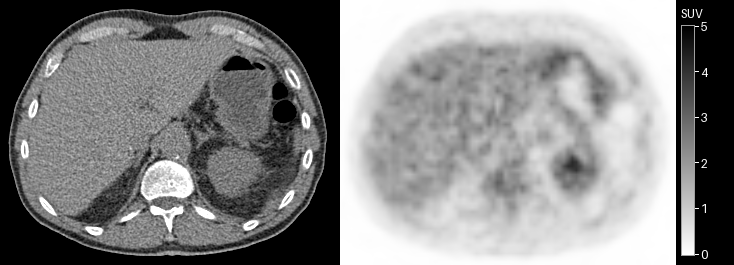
[18F]FDG PET/CT, axial slice; left: CT; right: PET, darker meaning more uptake.
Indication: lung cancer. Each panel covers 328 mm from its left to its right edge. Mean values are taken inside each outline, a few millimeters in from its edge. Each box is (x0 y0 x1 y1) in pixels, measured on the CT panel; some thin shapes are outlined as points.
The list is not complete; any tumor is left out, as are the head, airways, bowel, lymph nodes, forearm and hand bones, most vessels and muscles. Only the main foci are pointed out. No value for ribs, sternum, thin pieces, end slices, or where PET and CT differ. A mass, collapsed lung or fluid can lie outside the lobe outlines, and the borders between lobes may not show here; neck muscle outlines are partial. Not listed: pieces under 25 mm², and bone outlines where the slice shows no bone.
The slice passes through the abdomen.
Anatomy and uptake:
Left adrenal gland: (195 130 213 146)
Right adrenal gland: (129 149 145 166)
Left kidney: (208 147 262 196); SUVmean 2.8, above the liver
Liver: (29 40 234 214); SUVmean 2.0
Spleen: (268 200 274 208)
Stomach: (209 52 273 139); SUVmean 1.6, below the liver
Aorta: (160 129 188 157); SUVmean 1.6, below the liver
Inferior vena cava: (132 133 148 151)
Left deep back muscles: (175 214 236 243); SUVmean 0.7
Right deep back muscles: (108 215 164 243); SUVmean 0.8
Vertebra: (140 160 193 199) and outline 152,206 163,210 181,207 181,213 175,214 171,220 170,231 166,225 165,218 161,214 152,213; SUVmean 2.2
Right ribs: (46 60 52 74) and (29 100 37 116) and (21 140 27 157) and (40 197 54 214) and (120 214 133 220) and (85 226 101 234)
Left ribs: (285 69 299 86) and (302 112 308 126) and (303 149 311 166) and (280 190 293 208) and (197 207 214 219) and (245 220 258 229)
Increased uptake in or close to the left kidney lies at (228 160 235 167); peak SUV 4.2 in this picture.